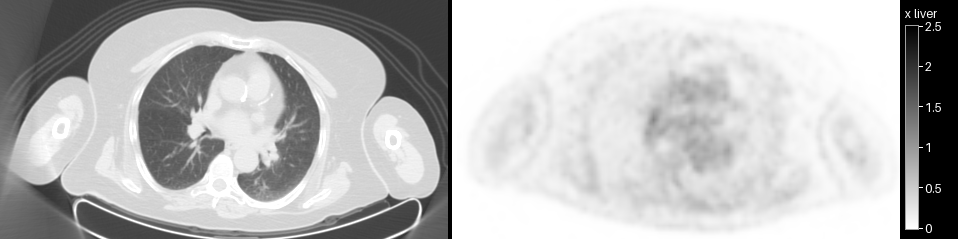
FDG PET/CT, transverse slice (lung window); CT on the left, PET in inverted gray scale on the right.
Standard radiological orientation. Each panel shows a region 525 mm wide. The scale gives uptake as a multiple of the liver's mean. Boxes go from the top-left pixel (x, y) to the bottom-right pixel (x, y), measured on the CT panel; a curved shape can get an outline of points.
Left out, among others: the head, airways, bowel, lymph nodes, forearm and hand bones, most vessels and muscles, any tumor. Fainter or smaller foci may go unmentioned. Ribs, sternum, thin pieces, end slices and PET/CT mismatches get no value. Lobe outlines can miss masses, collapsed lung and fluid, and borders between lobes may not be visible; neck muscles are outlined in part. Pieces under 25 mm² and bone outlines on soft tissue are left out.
Chest.
| Structure | Location | Uptake |
|---|---|---|
| left lower lobe | (237, 149) to (314, 201) | mean uptake 0.3 times the liver's |
| right lower lobe | (138, 110) to (223, 189) | mean uptake 0.3 times the liver's |
| right middle lobe | (138, 65) to (213, 125) | mean uptake 0.3 times the liver's |
| left upper lobe | (257, 52) to (319, 152) | mean uptake 0.3 times the liver's |
| right upper lobe | (163, 46) to (242, 75) | - |
| left atrium | (224, 114) to (247, 136) | - |
| right atrium | (213, 79) to (218, 87) | - |
| aorta | (220, 75) to (246, 101) and (233, 147) to (258, 171) | mean uptake 0.8 times the liver's |
| main pulmonary artery | (249, 69) to (268, 99) | - |
| left deep back muscles | (219, 199) to (246, 214) | mean uptake 0.4 times the liver's |
| right deep back muscles | (184, 195) to (210, 206) | - |
| left humerus | (385, 130) to (400, 148) | mean uptake 0.2 times the liver's |
| right humerus | (53, 117) to (69, 137) | mean uptake 0.3 times the liver's |
| left scapula | (304, 188) to (330, 206) | - |
| right scapula | (122, 178) to (139, 191) | - |
| sternum | (228, 37) to (253, 48) | - |
| vertebrae (parts of two levels) | (219, 156) to (231, 165) and outline (218, 158) (215, 170) (226, 173) (230, 166) (229, 186) (241, 197) (243, 203) (227, 195) (208, 192) (191, 195) (192, 190) (209, 182) (210, 167) and (213, 195) to (219, 206) | - |
| right ribs | (160, 43) to (189, 65) and (133, 87) to (142, 104) and (129, 116) to (136, 143) and outline (135, 150) (138, 151) (138, 155) (145, 169) (159, 191) (155, 190) (142, 175) (134, 157) and (204, 175) to (207, 182) | - |
| left ribs | (287, 57) to (303, 73) and (315, 94) to (324, 111) and (318, 120) to (325, 157) and outline (309, 171) (311, 174) (301, 191) (288, 203) (275, 208) (251, 206) (232, 185) (234, 179) (248, 198) (270, 203) (292, 192) | - |